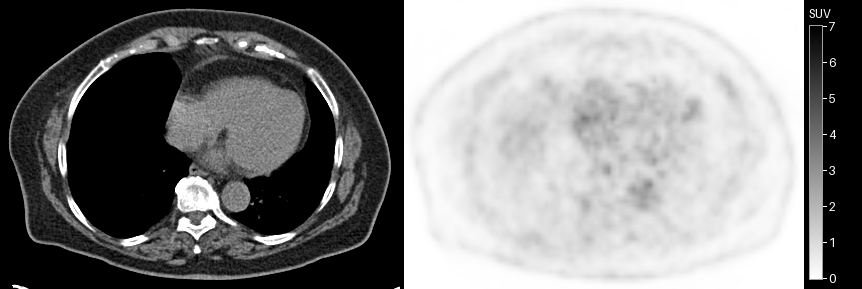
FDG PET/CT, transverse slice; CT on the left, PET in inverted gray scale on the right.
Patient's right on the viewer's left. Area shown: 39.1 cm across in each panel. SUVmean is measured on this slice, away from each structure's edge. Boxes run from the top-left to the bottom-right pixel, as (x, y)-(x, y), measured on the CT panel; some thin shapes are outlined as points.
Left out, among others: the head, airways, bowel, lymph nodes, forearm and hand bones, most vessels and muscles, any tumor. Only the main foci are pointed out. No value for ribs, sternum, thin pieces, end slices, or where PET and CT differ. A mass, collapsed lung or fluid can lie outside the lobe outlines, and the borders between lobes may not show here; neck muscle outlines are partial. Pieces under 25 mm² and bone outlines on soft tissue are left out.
Thoracic level.
Structures:
Left lower lobe: (232, 147)-(333, 234); SUVmean 0.8
Right lower lobe: (68, 118)-(188, 237); SUVmean 0.8
Right middle lobe: (72, 53)-(180, 128); SUVmean 0.7
Left upper lobe: (305, 83)-(333, 149); SUVmean 0.6
Myocardium: outline (280, 90) (294, 92) (305, 104) (307, 116) (301, 139) (290, 157) (276, 168) (258, 174) (241, 169) (237, 163) (269, 160) (286, 146) (300, 118) (298, 103) (292, 97) (273, 101) (253, 120) (237, 128) (227, 140) (225, 124) (260, 99); SUVmean 1.4
Left atrium: (206, 146)-(234, 163)
Right atrium: (171, 96)-(217, 147); SUVmean 2.2
Left ventricle: (228, 98)-(299, 162); SUVmean 1.5
Right ventricle: (198, 76)-(280, 123); SUVmean 1.5
Aorta: (221, 181)-(250, 211); SUVmean 2.2
Inferior vena cava: (166, 130)-(184, 148)
Left deep back muscles: (203, 230)-(247, 252); SUVmean 0.9
Right deep back muscles: (145, 233)-(191, 256); SUVmean 1.1
Vertebrae (parts of three levels): (191, 180)-(210, 188) and (179, 185)-(212, 212) and (203, 217)-(214, 222) and (177, 221)-(214, 238) and (194, 246)-(199, 252)
Right ribs: outline (101, 61) (104, 63) (105, 61) (103, 65) (107, 69) (85, 89) (77, 101) (73, 114) (68, 119) (69, 107) (75, 93) and (58, 144)-(67, 175) and (69, 200)-(93, 229) and (121, 235)-(148, 245)
Left ribs: outline (315, 73) (324, 81) (325, 85) (330, 90) (334, 102) (336, 103) (337, 117) (336, 115) (332, 114) (331, 109) (326, 102) (325, 96) (315, 85) (314, 78) (317, 75) and (334, 138)-(342, 166) and (318, 183)-(334, 211) and (213, 204)-(235, 225) and (254, 233)-(293, 243)